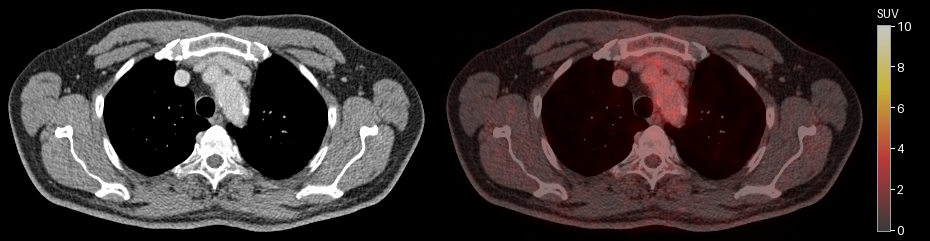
18F-FDG PET/CT, transverse slice; left: CT; right: fused PET/CT.
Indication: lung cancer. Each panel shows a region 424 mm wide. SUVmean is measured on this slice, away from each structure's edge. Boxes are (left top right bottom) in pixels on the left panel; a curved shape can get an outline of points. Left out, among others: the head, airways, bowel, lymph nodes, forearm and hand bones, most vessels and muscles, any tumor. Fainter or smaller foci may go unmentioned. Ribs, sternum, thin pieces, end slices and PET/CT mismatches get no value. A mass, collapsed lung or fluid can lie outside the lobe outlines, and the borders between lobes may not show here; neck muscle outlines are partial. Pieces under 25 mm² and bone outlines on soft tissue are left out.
Chest.
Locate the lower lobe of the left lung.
At (241 152 305 177).
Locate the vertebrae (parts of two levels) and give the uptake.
At (201 126 230 142) and outline 227,141 230,143 230,159 245,169 248,176 226,173 217,180 214,188 211,180 197,171 177,176 180,169 201,156 201,148 222,148; mean SUV 1.2.
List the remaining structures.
Aorta: (215 77 246 122); mean SUV 2.3
Left ribs: (263 46 271 59) and (300 66 317 87) and (329 109 334 127) and (309 148 327 171) and (234 149 239 160)
Sternum: (185 33 250 56)
Left scapula: outline 363,126 376,126 377,132 364,139 362,154 340,177 337,187 342,193 336,197 325,193 299,196 297,194 308,185 329,185 335,180 360,151 360,129
Right scapula: outline 65,126 71,127 73,150 84,163 88,172 105,182 122,184 127,190 127,197 114,192 102,196 96,194 100,188 100,183 86,172 74,157 69,140 64,136 58,137 55,134 57,128; mean SUV 0.8
Left paraspinal muscles: (220 177 254 202); mean SUV 0.9
Upper lobe of the left lung: (227 57 327 160); mean SUV 0.6
Right ribs: (155 43 171 59) and (115 60 133 80) and (97 97 103 116) and (104 140 122 170) and (186 146 198 162)
Upper lobe of the right lung: (104 58 208 174); mean SUV 0.5
Right paraspinal muscles: (174 175 208 202); mean SUV 0.8